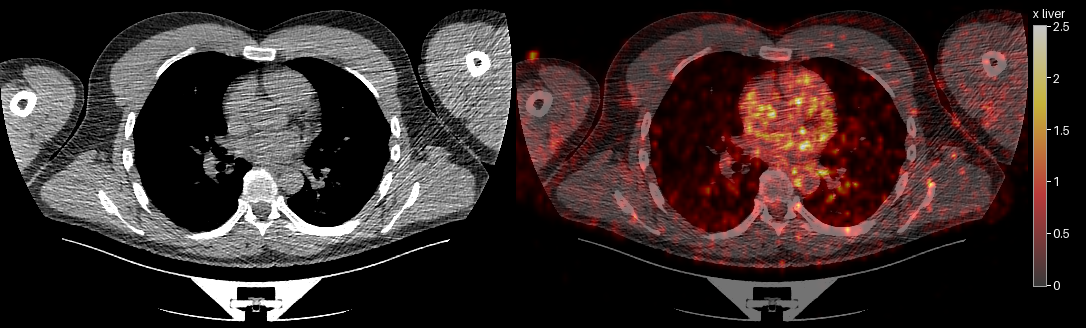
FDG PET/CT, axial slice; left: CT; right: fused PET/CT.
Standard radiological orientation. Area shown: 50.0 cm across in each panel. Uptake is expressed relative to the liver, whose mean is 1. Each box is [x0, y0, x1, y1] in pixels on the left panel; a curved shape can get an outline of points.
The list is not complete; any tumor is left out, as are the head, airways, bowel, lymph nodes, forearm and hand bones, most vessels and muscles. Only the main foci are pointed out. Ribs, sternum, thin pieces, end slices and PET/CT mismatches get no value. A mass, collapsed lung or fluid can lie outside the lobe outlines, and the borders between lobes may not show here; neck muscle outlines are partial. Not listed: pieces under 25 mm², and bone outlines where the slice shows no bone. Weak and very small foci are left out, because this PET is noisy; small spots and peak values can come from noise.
Chest.
Structures:
- Left lower lobe: [288, 161, 375, 226]; mean uptake 0.5 times the liver's
- Right lower lobe: [141, 158, 251, 231]; mean uptake 0.4 times the liver's
- Right middle lobe: [144, 93, 226, 164]; mean uptake 0.2 times the liver's
- Left upper lobe: [285, 58, 389, 186]; mean uptake 0.3 times the liver's
- Right upper lobe: outline 204,52 234,56 258,66 233,78 225,92 217,97 206,101 178,101 152,115 143,127 143,138 157,166 141,177 136,166 133,129 150,93 167,67 186,56; mean uptake 0.2 times the liver's
- Left atrium: [240, 131, 299, 163]; mean uptake 1.0 times the liver's
- Right atrium: [224, 84, 251, 126]; mean uptake 1.1 times the liver's
- Right ventricle: [263, 70, 311, 109]; mean uptake 1.0 times the liver's
- Aorta: [247, 101, 280, 129] and [279, 169, 303, 194]; mean uptake 0.8 times the liver's
- Left deep back muscles: [268, 224, 307, 249]; mean uptake 0.4 times the liver's
- Right deep back muscles: [223, 225, 259, 249]; mean uptake 0.2 times the liver's
- Left humerus: [465, 51, 490, 76]; mean uptake 0.3 times the liver's
- Right humerus: [9, 91, 36, 116]; mean uptake 0.2 times the liver's
- Left scapula: [383, 183, 419, 231]
- Right scapula: [98, 191, 142, 233]
- Sternum: [244, 46, 275, 60]
- Vertebrae (parts of two levels): [269, 202, 279, 218] and [244, 208, 254, 221] and [250, 221, 270, 233] and [286, 224, 294, 229]
- Right ribs: [157, 48, 193, 75] and [126, 113, 134, 138] and [123, 150, 131, 167] and [134, 184, 150, 212] and outline 241,198 246,206 245,211 228,231 207,238 191,236 213,231 225,224 237,211
- Left ribs: [348, 68, 377, 95] and [391, 117, 399, 136] and [391, 145, 399, 161] and [378, 173, 391, 200] and outline 280,197 296,216 310,225 330,228 354,221 357,223 350,232 340,235 304,232 280,211